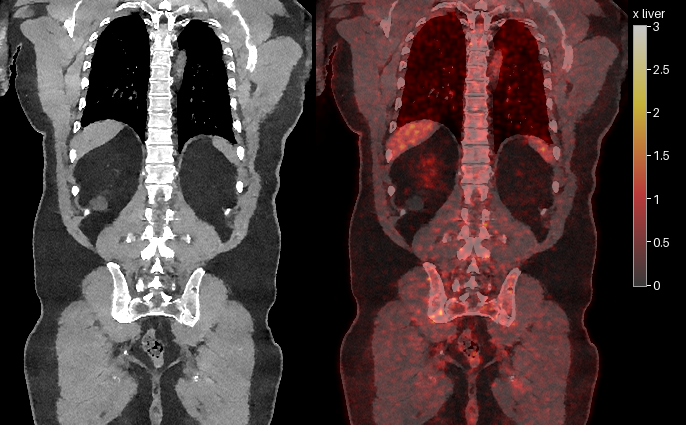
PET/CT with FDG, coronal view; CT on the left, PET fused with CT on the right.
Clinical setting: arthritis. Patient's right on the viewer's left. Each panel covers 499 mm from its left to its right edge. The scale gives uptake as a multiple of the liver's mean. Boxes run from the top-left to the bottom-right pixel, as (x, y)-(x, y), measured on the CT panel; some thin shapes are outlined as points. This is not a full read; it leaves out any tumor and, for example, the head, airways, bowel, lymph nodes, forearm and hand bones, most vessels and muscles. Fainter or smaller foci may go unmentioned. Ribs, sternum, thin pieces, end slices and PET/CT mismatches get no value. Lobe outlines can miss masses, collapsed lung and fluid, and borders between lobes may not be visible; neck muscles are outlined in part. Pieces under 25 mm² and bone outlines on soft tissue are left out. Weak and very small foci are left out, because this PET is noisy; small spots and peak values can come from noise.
The plane lies in the back part of the trunk.
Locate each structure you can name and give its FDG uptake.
Liver, (75, 119)-(122, 156), here 1.0 times the whole liver's mean. Lower lobe of the left lung, (178, 35)-(234, 148), about 0.4 x liver. Lower lobe of the right lung (80, 50)-(148, 139): about 0.4 x liver. Upper lobe of the left lung, (180, 19)-(221, 55), about 0.6 x liver. Upper lobe of the right lung (91, 12)-(148, 65): about 0.5 x liver. The spleen is at (212, 136)-(235, 161), about 0.9 x liver. Aorta: (175, 50)-(186, 75). Left paraspinal muscles (164, 242)-(199, 281) and (169, 0)-(187, 8): about 0.4 x liver. Right paraspinal muscles (124, 252)-(148, 280) and (145, 0)-(160, 5): about 0.4 x liver. Left gluteus maximus (179, 302)-(252, 424): about 0.4 x liver. Right gluteus maximus, (57, 300)-(131, 424), about 0.3 x liver. Left gluteus medius, (200, 274)-(227, 328), about 0.3 x liver. Right gluteus medius (82, 266)-(112, 321): about 0.4 x liver. Left psoas muscle: (176, 195)-(185, 209). Right psoas muscle (124, 187)-(144, 229): about 0.3 x liver. Left iliac bone, (182, 267)-(204, 325), about 0.8 x liver. The left ischium is at (194, 375)-(197, 379). The right iliac bone is at (107, 262)-(129, 323), about 0.8 x liver. The sacrum is at (128, 291)-(182, 321), about 0.8 x liver. Left scapula outline (217, 0) (234, 0) (232, 4) (247, 26) (248, 41) (256, 46) (256, 60) (254, 61) (254, 68) (251, 70) (247, 68) (249, 50) (246, 45) (245, 27) (237, 14) (233, 13) (223, 1): about 0.5 x liver. Right scapula outline (79, 0) (81, 0) (74, 12) (74, 24) (71, 36) (66, 29) (65, 20) (73, 14) (77, 1): about 0.5 x liver. Vertebrae (parts of 17 levels), (159, 0)-(170, 8) and (141, 1)-(162, 18) and (166, 5)-(187, 20) and (152, 19)-(158, 26) and (168, 20)-(174, 28) and (152, 35)-(171, 49) and (151, 50)-(170, 64) and (151, 65)-(170, 79) and (149, 80)-(170, 94) and (147, 95)-(171, 109) and (147, 111)-(171, 125) and (145, 129)-(171, 143) and (145, 145)-(173, 160) and (145, 164)-(174, 181) and (146, 185)-(171, 203) and (145, 207)-(151, 218) and (166, 209)-(172, 220) and (140, 225)-(173, 258) and (126, 232)-(134, 240) and (182, 234)-(189, 241) and (140, 249)-(144, 259) and (170, 249)-(173, 255) and (151, 257)-(162, 271) and (147, 275)-(160, 286) and (138, 280)-(142, 289), about 0.6 x liver. Right ribs: (115, 2)-(139, 10) and (99, 17)-(107, 25) and (144, 20)-(150, 24) and (149, 31)-(153, 39) and (90, 32)-(95, 40) and (85, 47)-(93, 54) and (83, 61)-(89, 70) and (82, 79)-(87, 89) and (79, 97)-(84, 109) and (74, 121)-(79, 131) and (69, 150)-(75, 161) and (72, 186)-(78, 195) and (84, 210)-(88, 215). The left ribs are at (208, 19)-(219, 26) and (176, 20)-(186, 24) and (171, 34)-(175, 40) and (218, 34)-(228, 41) and (224, 47)-(231, 55) and (228, 62)-(234, 70) and (228, 79)-(234, 89) and (230, 99)-(235, 108) and (233, 120)-(240, 131) and (237, 146)-(243, 159) and (236, 181)-(242, 191) and (225, 209)-(229, 214).